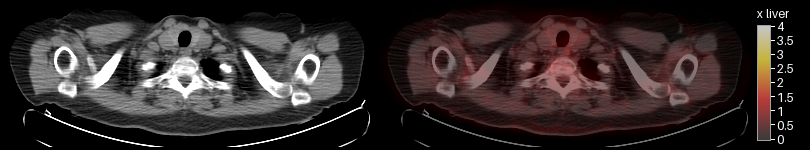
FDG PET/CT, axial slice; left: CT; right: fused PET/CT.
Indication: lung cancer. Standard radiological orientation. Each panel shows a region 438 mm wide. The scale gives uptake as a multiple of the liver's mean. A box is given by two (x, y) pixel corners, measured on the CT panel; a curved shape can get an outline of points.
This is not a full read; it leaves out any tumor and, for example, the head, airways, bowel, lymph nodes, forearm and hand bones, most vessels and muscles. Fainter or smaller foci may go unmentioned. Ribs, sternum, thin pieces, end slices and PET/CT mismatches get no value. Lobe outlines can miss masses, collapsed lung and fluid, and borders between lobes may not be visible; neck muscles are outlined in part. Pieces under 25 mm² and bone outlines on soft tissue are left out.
Lower neck and top of the chest.
The upper lobe of the left lung is at (203, 61)-(217, 78). Left lobe of the thyroid at (184, 26)-(200, 45). The right lobe of the thyroid is at (169, 26)-(183, 44). Left paraspinal muscles, (189, 90)-(209, 108), about 0.4 x liver. Right paraspinal muscles, (157, 89)-(181, 107), about 0.4 x liver. Left clavicle outline (247, 56) (273, 80) (290, 84) (291, 92) (286, 88) (278, 95) (268, 90) (258, 79): about 0.3 x liver. The right clavicle is at (84, 58)-(117, 87). Left humerus (293, 53)-(319, 84): about 0.2 x liver. The right humerus is at (54, 46)-(76, 77), about 0.3 x liver. Left scapula at (291, 83)-(309, 103). The right scapula is at (59, 77)-(75, 95). The vertebrae (parts of two levels) are at (172, 57)-(197, 73) and outline (175, 75) (178, 75) (177, 81) (183, 88) (191, 83) (191, 76) (195, 75) (211, 89) (194, 88) (185, 97) (183, 94) (185, 90) (160, 86) (161, 83). The right ribs are at (142, 63)-(154, 69) and (142, 72)-(171, 87). The left ribs are at (219, 64)-(230, 72) and (201, 75)-(230, 88).